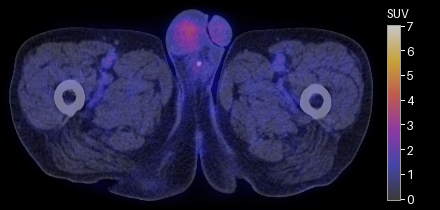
PET/CT with FDG, axial slice; PET fused with CT.
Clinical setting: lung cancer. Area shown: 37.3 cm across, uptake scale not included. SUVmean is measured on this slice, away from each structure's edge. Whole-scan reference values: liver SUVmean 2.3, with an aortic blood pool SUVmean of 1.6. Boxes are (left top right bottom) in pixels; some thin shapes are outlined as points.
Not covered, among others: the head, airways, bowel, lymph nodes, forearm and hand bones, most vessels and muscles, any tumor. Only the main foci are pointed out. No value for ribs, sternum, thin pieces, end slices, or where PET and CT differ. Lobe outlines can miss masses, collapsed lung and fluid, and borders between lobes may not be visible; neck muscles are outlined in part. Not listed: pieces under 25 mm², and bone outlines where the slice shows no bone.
Level of the upper thighs, below the pelvic bones.
Left gluteus maximus (281 139 325 176): SUVmean 0.6. The right gluteus maximus is at (61 139 128 168), SUVmean 0.5. The left femur is at (300 84 330 118), SUVmean 0.7. Right femur (54 79 84 115): SUVmean 0.6.